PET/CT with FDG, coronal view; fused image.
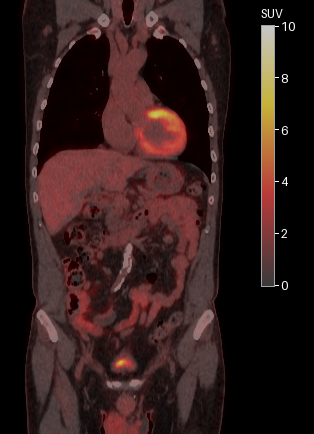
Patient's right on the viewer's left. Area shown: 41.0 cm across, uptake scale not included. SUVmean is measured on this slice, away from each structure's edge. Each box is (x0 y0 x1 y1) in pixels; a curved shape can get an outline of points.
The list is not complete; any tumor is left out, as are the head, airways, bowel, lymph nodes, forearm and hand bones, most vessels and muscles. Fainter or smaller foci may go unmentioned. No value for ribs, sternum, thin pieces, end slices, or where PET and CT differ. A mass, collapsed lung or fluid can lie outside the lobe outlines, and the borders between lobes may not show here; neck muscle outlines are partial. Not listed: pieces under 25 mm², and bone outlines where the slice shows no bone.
The plane lies in the middle of the trunk.
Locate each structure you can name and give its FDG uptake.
The urinary bladder is at (112 359 135 372), peak SUV 7.1 in this picture. Liver (37 149 151 235): SUVmean 1.8. Left lower lobe at (196 163 210 177). The right lower lobe is at (52 142 98 153) and (37 157 47 172). Right middle lobe, (37 98 107 160), SUVmean 0.4, well below the liver. The left upper lobe is at (144 37 210 167), SUVmean 0.3, well below the liver. Right upper lobe (46 35 109 106): SUVmean 0.3, well below the liver. Pancreas, (105 198 125 230) and (138 187 157 198), SUVmean 1.3, below the liver. Stomach (145 163 182 193): SUVmean 1.2, below the liver. Left thyroid lobe, (132 2 143 22), SUVmean 1.1, below the liver. Right thyroid lobe (112 0 122 20): SUVmean 1.3, below the liver. Myocardium outline 151,107 171,108 184,122 187,131 187,142 186,148 179,155 148,155 139,148 137,128 141,129 145,142 149,147 164,154 178,149 182,139 181,129 176,119 164,111 151,116 147,113: SUVmean 3.6, well above the liver. The right atrium is at (100 100 135 149), SUVmean 1.4, below the liver. Left ventricle, (138 112 181 153), SUVmean 2.7, above the liver. The aorta is at (112 51 146 118) and (123 243 131 270), SUVmean 1.4, below the liver. Left external iliac or femoral artery: (168 360 174 373). Right common iliac artery at (112 271 124 289). Right external iliac or femoral artery at (75 359 83 377). Portal and splenic vein at (91 187 103 195) and (115 194 127 204) and (138 198 142 202). Pulmonary artery, (134 79 151 104), SUVmean 1.5, below the liver. Left gluteus minimus: (202 329 206 337). Left iliopsoas, (177 322 195 366), SUVmean 0.6. Right iliopsoas (59 332 74 368): SUVmean 0.6. Left ilium (194 310 212 338): SUVmean 1.1. Left pubic bone near the pubic tubercle at (130 380 138 386). The right ilium is at (37 310 56 342), SUVmean 1.1. Right pubic bone near the pubic tubercle at (107 381 118 386). Left clavicle, (146 12 156 27), SUVmean 0.7. Right clavicle at (98 14 107 25). The right ribs are at (87 28 99 37) and (69 42 73 48) and (55 59 59 67) and (48 79 51 86) and (41 100 45 109) and (37 121 41 130) and (33 143 37 155) and (32 168 36 177) and (34 192 36 202). Left ribs at (154 26 167 37) and (179 40 185 46) and (194 59 199 67) and (201 80 206 90) and (207 103 212 113) and (208 126 212 135) and (211 150 215 162) and (211 173 214 181) and (208 196 212 204).
Increased uptake in or close to the urinary bladder lies at (116 359 126 366); peak SUV 7.1 in this picture.